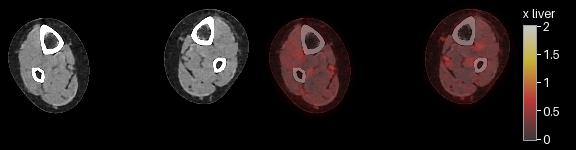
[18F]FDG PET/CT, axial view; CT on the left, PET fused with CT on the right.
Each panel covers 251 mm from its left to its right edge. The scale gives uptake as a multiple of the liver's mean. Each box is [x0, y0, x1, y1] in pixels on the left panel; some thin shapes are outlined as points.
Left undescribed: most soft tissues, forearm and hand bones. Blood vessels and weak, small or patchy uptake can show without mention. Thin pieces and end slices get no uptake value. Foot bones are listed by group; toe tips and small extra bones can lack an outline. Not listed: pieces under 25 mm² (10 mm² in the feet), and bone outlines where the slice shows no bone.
The slice passes through the lower legs.
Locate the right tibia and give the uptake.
At [40, 24, 62, 54]; mean uptake 0.1 times the liver's.
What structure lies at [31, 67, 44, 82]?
Right fibula.
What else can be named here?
Left fibula: [214, 56, 225, 72]
Left tibia: [191, 16, 214, 45]; mean uptake 0.1 times the liver's